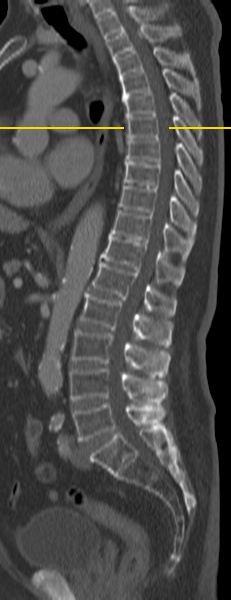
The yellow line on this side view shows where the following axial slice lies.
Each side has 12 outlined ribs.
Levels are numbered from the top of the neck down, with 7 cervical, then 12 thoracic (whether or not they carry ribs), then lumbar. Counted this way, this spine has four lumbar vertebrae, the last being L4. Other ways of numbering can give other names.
Level: T6.
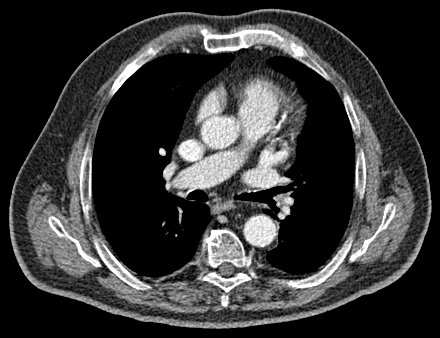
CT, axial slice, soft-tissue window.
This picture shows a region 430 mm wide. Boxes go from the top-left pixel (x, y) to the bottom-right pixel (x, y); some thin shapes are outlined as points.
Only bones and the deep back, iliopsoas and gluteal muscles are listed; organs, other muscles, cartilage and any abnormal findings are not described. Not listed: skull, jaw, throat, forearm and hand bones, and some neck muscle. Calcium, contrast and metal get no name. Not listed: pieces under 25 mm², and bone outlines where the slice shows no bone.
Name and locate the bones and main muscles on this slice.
On this slice:
- Part of T5: (222, 294) to (228, 305)
- T6 vertebra: (207, 231) to (244, 267) and (202, 274) to (251, 291)
- Left 4th rib: (295, 47) to (327, 79)
- Left 5th rib: (345, 97) to (359, 129)
- Left 6th rib: (355, 153) to (365, 197)
- Left 7th rib: outline (348, 241) (350, 245) (341, 262) (321, 282) (307, 286) (291, 286) (284, 282) (307, 280) (319, 274) and (248, 262) to (256, 275)
- Right 4th rib: outline (150, 51) (153, 52) (153, 55) (135, 69) (113, 94) (109, 94) (121, 73)
- Right 5th rib: (80, 150) to (90, 217)
- Right 6th rib: outline (97, 244) (105, 247) (132, 277) (150, 288) (135, 288) (117, 276) (101, 259)
- Sternum: (204, 31) to (245, 52)
- Left scapula: outline (389, 204) (393, 205) (395, 209) (392, 218) (376, 234) (365, 251) (351, 259) (365, 240) (377, 231) (385, 208)
- Right scapula: outline (50, 217) (56, 218) (64, 230) (78, 242) (81, 249) (99, 264) (95, 265) (85, 259) (72, 240) (58, 235) (49, 224)
- Left deep back muscles: (232, 284) to (273, 303)
- Right deep back muscles: (174, 286) to (219, 306)